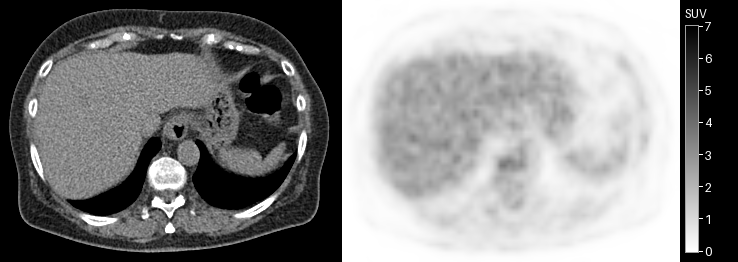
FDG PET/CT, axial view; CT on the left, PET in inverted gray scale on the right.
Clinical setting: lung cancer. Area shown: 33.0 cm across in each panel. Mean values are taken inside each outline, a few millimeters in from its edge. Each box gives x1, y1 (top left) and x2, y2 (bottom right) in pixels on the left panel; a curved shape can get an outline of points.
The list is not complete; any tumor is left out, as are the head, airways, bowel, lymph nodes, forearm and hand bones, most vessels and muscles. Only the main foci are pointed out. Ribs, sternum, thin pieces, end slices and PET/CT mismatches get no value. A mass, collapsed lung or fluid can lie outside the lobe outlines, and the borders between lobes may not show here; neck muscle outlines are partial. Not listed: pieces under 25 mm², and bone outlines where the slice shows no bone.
Lower chest and upper abdomen.
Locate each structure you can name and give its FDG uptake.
On this slice:
- Liver: x1=34 y1=52 x2=220 y2=198; SUVmean 2.4
- Left lower lobe: outline 198,142 216,169 247,181 271,178 293,155 295,157 291,168 271,194 241,208 221,208 205,200 193,180 201,158; SUVmean 0.5, well below the liver
- Right lower lobe: outline 151,139 157,139 160,146 147,162 140,191 129,205 109,214 95,214 71,203 97,198 120,187 135,172; SUVmean 0.8, well below the liver
- Spleen: x1=218 y1=142 x2=286 y2=175; SUVmean 1.6, below the liver
- Stomach: x1=195 y1=84 x2=238 y2=148; SUVmean 2.0, below the liver
- Aorta: x1=178 y1=139 x2=198 y2=164; SUVmean 1.5, below the liver
- Inferior vena cava: x1=138 y1=121 x2=152 y2=134
- Left deep back muscles: x1=175 y1=207 x2=229 y2=232; SUVmean 0.8
- Right deep back muscles: x1=115 y1=210 x2=164 y2=237; SUVmean 0.9
- Vertebrae (parts of three levels): x1=150 y1=158 x2=184 y2=180 and x1=158 y1=185 x2=175 y2=188 and x1=151 y1=199 x2=183 y2=217 and x1=142 y1=210 x2=147 y2=217 and x1=165 y1=224 x2=174 y2=232
- Right ribs: x1=41 y1=61 x2=52 y2=75 and x1=30 y1=98 x2=37 y2=115 and x1=30 y1=144 x2=43 y2=177 and x1=79 y1=213 x2=116 y2=225
- Left ribs: x1=281 y1=61 x2=294 y2=74 and x1=298 y1=95 x2=304 y2=109 and x1=299 y1=130 x2=306 y2=158 and x1=236 y1=195 x2=275 y2=217